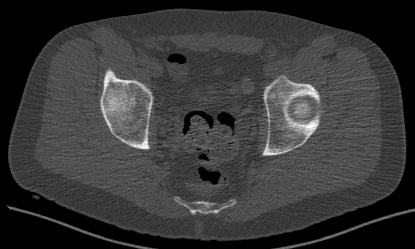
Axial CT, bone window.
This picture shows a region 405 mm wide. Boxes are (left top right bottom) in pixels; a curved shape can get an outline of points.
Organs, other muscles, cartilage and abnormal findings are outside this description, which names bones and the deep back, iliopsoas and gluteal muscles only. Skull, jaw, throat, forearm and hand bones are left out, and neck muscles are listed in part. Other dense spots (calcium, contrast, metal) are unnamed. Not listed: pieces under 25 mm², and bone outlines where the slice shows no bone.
Pelvic level.
Left ilium and acetabulum: (262 75 321 155). Right ilium and acetabulum at (100 67 152 149). The sacrum is at (173 196 236 214). Left femur at (298 104 307 113). Left gluteus maximus: outline 374,132 375,161 363,178 304,195 255,217 237,214 240,202 262,182 299,164 346,152. Right gluteus maximus at outline 46,124 85,149 127,162 166,193 175,204 175,211 170,214 148,211 109,189 45,165 40,155 40,139. Left gluteus medius at (325 70 375 154). The right gluteus medius is at (45 53 89 143). Left gluteus minimus at (317 72 344 141). The right gluteus minimus is at (76 64 109 135). Left iliopsoas: (282 45 323 78). The right iliopsoas is at (103 36 144 78).